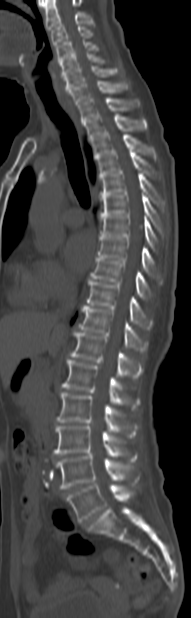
CT, side view through the middle of the spine, bone window.
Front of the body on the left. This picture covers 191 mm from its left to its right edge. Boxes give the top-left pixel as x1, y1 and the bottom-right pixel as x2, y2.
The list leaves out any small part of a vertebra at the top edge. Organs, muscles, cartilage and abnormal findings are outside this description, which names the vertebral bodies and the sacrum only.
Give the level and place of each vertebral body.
C2: x1=45 y1=0 x2=60 y2=29 (cut by the top edge). C3 at x1=51 y1=28 x2=64 y2=41. The C4 vertebra is at x1=57 y1=42 x2=71 y2=57. C5: x1=61 y1=57 x2=77 y2=71. C6: x1=65 y1=69 x2=81 y2=87. C7 at x1=71 y1=86 x2=87 y2=100. T1 at x1=79 y1=102 x2=96 y2=119. The T2 vertebra is at x1=85 y1=120 x2=103 y2=136. The T3 vertebra is at x1=92 y1=137 x2=111 y2=154. T4: x1=98 y1=153 x2=117 y2=173. T5: x1=102 y1=174 x2=123 y2=194. T6: x1=103 y1=195 x2=128 y2=214. T7 at x1=103 y1=216 x2=130 y2=236. The T8 vertebra is at x1=100 y1=238 x2=128 y2=260. T9 at x1=95 y1=261 x2=123 y2=281. T10 at x1=90 y1=282 x2=119 y2=305. The T11 vertebra is at x1=82 y1=309 x2=112 y2=332. T12: x1=75 y1=333 x2=105 y2=359. L1: x1=67 y1=361 x2=96 y2=389. L2: x1=61 y1=394 x2=92 y2=422. L3 at x1=58 y1=426 x2=91 y2=452. L4 at x1=60 y1=456 x2=94 y2=485. The L5 vertebra is at x1=68 y1=486 x2=104 y2=518. Sacrum and coccyx at x1=87 y1=507 x2=177 y2=590.